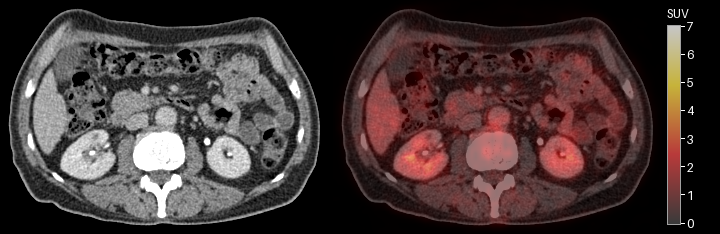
18F-FDG PET/CT, transverse slice; CT on the left, PET fused with CT on the right.
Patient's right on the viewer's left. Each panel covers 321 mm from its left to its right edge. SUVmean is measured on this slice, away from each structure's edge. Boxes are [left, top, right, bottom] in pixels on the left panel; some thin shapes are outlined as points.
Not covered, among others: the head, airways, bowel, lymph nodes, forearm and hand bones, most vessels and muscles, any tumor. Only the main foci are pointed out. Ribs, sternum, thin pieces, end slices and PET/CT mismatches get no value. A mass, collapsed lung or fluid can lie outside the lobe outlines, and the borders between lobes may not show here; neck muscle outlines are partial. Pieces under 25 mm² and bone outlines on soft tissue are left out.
Abdomen.
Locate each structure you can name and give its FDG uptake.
| Structure | Location | Uptake |
|---|---|---|
| gallbladder | [56, 48, 82, 79] | SUVmean about 0.4, well below the liver |
| left kidney | [207, 135, 249, 177] | SUVmean about 2.1, above the liver |
| right kidney | [61, 129, 114, 179] | SUVmean about 2.2, above the liver |
| liver | [33, 71, 68, 153] | SUVmean about 1.6 |
| pancreas | [113, 89, 149, 111] | SUVmean about 1.1, below the liver |
| aorta | [155, 106, 175, 125] | SUVmean about 1.5, similar to the liver |
| inferior vena cava | [126, 112, 148, 130] | SUVmean about 0.9, below the liver |
| left deep back muscles | [169, 183, 235, 216] | SUVmean about 0.7 |
| right deep back muscles | [86, 186, 155, 216] | SUVmean about 0.8 |
| left psoas | [187, 140, 200, 171] | SUVmean about 0.4 |
| right psoas | [118, 138, 132, 174] | SUVmean about 0.7 |
| vertebrae (parts of two levels) | [133, 134, 183, 170] and [172, 174, 180, 185] and [140, 175, 148, 187] and [146, 181, 175, 216] | - |
| right ribs | [26, 81, 32, 96] and [29, 134, 32, 148] and [52, 172, 62, 180] | - |
| left ribs | [290, 80, 299, 96] and [298, 128, 303, 140] and [272, 174, 283, 180] | - |